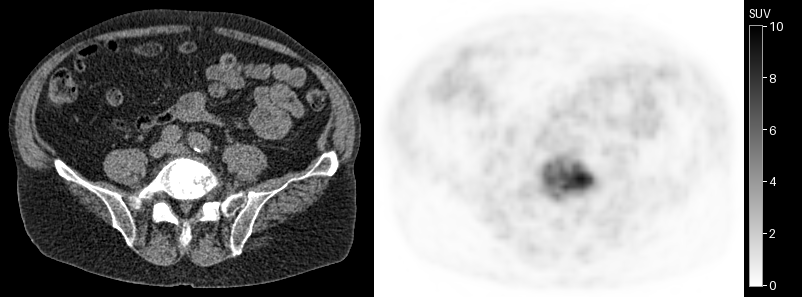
18F-FDG PET/CT, axial view; CT on the left, PET in inverted gray scale on the right.
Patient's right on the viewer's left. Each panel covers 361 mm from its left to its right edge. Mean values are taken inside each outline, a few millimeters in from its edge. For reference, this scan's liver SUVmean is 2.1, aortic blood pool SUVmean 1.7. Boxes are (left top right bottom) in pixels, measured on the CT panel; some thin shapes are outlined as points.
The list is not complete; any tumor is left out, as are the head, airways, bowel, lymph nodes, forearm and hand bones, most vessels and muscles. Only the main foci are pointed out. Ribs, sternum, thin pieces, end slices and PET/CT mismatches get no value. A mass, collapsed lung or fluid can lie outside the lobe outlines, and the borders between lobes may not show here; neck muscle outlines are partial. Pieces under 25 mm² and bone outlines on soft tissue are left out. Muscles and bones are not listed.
The slice passes through the pelvis.
| Structure | Location | Uptake |
|---|---|---|
| left common iliac artery | (188 133 212 152) | mean SUV 1.6, below the liver |
| right common iliac artery | (161 125 181 143) | mean SUV 1.9, similar to the liver |
| left common iliac vein | (167 144 189 155) | - |
| right common iliac vein | (150 141 166 158) | - |
Focal uptake in the spine, at (169 159 219 198): SUV up to 9.1 here.